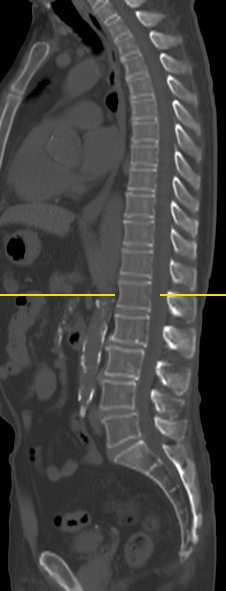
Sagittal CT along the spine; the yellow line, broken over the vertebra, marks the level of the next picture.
The line crosses the L1 vertebral body.
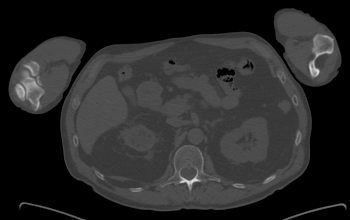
CT, axial slice, bone window.
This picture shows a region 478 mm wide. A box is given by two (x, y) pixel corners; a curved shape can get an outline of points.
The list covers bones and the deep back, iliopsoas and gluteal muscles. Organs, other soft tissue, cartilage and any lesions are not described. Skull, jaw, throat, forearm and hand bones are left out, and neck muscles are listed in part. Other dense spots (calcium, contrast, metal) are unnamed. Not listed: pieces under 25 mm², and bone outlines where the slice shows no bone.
| Structure | Location |
|---|---|
| L1 vertebra | outline (188, 145) (197, 147) (201, 152) (203, 172) (218, 178) (219, 181) (212, 179) (193, 181) (190, 190) (186, 182) (160, 185) (175, 172) (176, 151) |
| left 8th rib | (278, 72)-(284, 82) |
| left 9th rib | (292, 95)-(298, 105) |
| left 10th rib | (295, 132)-(300, 145) |
| left 11th rib | (264, 175)-(275, 183) |
| left 12th rib | (233, 183)-(244, 188) |
| right 9th rib | (73, 100)-(78, 108) |
| right 10th rib | (73, 135)-(77, 146) |
| right 11th rib | (95, 171)-(103, 179) |
| right 12th rib | (130, 187)-(142, 191) |
| left humerus | (308, 34)-(333, 77) |
| right humerus | (19, 69)-(43, 109) |
| left deep back muscles | (194, 182)-(239, 202) |
| right deep back muscles | (138, 186)-(187, 202) |